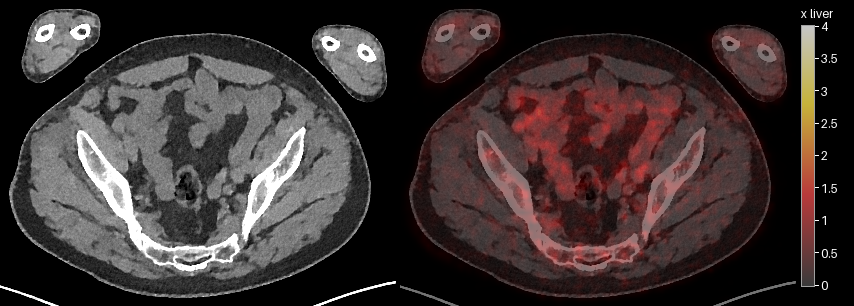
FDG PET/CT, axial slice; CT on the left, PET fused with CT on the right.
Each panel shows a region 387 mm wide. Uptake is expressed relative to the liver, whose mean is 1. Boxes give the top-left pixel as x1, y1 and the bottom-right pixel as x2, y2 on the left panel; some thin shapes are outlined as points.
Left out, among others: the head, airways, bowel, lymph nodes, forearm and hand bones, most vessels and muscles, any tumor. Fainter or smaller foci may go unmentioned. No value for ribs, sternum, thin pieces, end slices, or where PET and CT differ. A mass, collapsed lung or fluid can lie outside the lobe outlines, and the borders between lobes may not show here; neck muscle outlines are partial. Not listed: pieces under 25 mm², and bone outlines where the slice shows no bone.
Pelvic level.
Left iliac artery at x1=238 y1=133 x2=255 y2=167. Right iliac artery at x1=113 y1=120 x2=124 y2=134. Left iliac vein: x1=230 y1=165 x2=244 y2=182. Right iliac vein at x1=125 y1=137 x2=137 y2=161. Left gluteus maximus, outline 335,197 340,199 337,212 317,235 266,264 239,272 236,267 238,260 279,226, mean uptake 0.2 times the liver's. Right gluteus maximus, outline 33,193 40,193 54,205 117,236 147,260 152,272 147,276 134,275 57,235 34,205, mean uptake 0.2 times the liver's. Left gluteus medius, outline 333,136 340,136 346,145 347,172 343,185 277,221 270,221 271,211 318,164, mean uptake 0.2 times the liver's. The right gluteus medius is at outline 39,136 53,140 70,175 110,217 109,221 75,205 42,195 37,190 33,143, mean uptake 0.2 times the liver's. Left gluteus minimus, outline 316,128 327,129 329,138 309,170 281,190 282,183 295,172 304,156 308,134, mean uptake 0.2 times the liver's. Right gluteus minimus outline 59,128 66,129 72,136 76,156 100,191 101,198 91,192 68,164 56,136: mean uptake 0.2 times the liver's. Left iliopsoas, outline 298,109 305,109 309,119 287,137 266,167 261,170 248,167 242,159 242,148 252,148 284,117, mean uptake 0.2 times the liver's. Right iliopsoas, x1=71 y1=111 x2=126 y2=168, mean uptake 0.2 times the liver's. The left ilium is at outline 302,126 303,153 297,168 278,186 247,238 242,238 242,220 254,177 275,161 291,136, mean uptake 0.5 times the liver's. Right ilium, outline 77,131 84,131 126,180 132,210 143,234 140,244 134,244 127,223 114,213 104,193 85,170 77,153, mean uptake 0.5 times the liver's. Sacrum x1=142 y1=234 x2=238 y2=270: mean uptake 0.6 times the liver's.